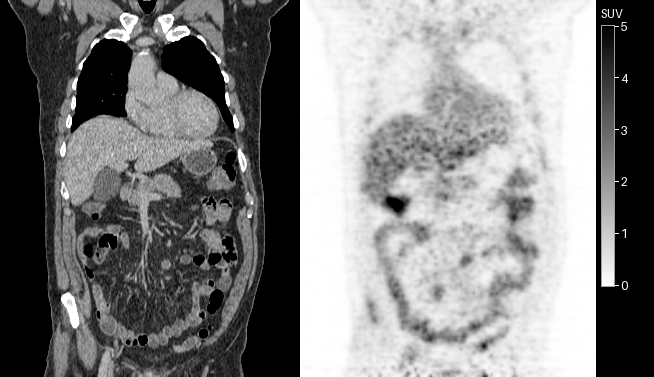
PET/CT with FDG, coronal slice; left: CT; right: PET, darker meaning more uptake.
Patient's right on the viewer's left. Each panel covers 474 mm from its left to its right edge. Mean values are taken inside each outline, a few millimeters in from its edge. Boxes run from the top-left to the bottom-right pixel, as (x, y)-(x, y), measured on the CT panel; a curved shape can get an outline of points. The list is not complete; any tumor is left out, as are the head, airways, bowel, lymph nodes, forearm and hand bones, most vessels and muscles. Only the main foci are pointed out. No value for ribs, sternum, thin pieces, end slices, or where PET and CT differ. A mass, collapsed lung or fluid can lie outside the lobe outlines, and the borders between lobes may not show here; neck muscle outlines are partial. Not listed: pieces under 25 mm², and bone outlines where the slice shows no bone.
The plane lies in the front part of the trunk.
Structures:
Gallbladder: (92, 169)-(119, 202); SUVmean 0.9
Liver: (64, 114)-(211, 205); SUVmean 2.3
Right lower lobe: (71, 124)-(77, 128)
Right middle lobe: (73, 84)-(126, 123); SUVmean 0.5
Left upper lobe: (162, 38)-(232, 128); SUVmean 0.3
Right upper lobe: (77, 39)-(131, 85); SUVmean 0.4
Pancreas: (129, 174)-(180, 203); SUVmean 1.5
Stomach: (181, 148)-(216, 173); SUVmean 0.5
Myocardium: outline (189, 88) (199, 90) (209, 96) (218, 111) (218, 127) (210, 136) (197, 138) (196, 136) (182, 134) (172, 125) (165, 112) (164, 107) (169, 96) (179, 90) (188, 90); SUVmean 1.7
Right atrium: (123, 88)-(152, 130); SUVmean 1.8
Left ventricle: (181, 96)-(213, 132); SUVmean 1.5
Right ventricle: (150, 107)-(181, 136); SUVmean 2.0
Aorta: (129, 53)-(158, 104); SUVmean 1.5
Right iliac or femoral artery: (99, 351)-(108, 376); SUVmean 1.1
Right iliac or femoral vein: (108, 362)-(112, 376)
Portal and splenic vein: (141, 191)-(161, 202) and (128, 156)-(135, 158); SUVmean 2.2
Main pulmonary artery: (156, 71)-(178, 95); SUVmean 1.2
Right iliopsoas: (77, 324)-(96, 367); SUVmean 0.6
Right hip bone: (61, 293)-(78, 327); SUVmean 1.9
Left clavicle: (158, 15)-(172, 33); SUVmean 1.1
Right clavicle: (120, 13)-(136, 33); SUVmean 1.0
Right ribs: (104, 30)-(119, 40) and (92, 39)-(98, 46) and (79, 60)-(85, 68) and (73, 79)-(77, 89) and (71, 98)-(74, 108) and (66, 114)-(70, 127) and (60, 143)-(64, 155) and (61, 182)-(68, 198)
Left ribs: (175, 26)-(188, 40) and (197, 36)-(204, 44) and (212, 54)-(219, 63) and (221, 71)-(227, 82) and (225, 94)-(228, 106) and (233, 114)-(237, 127) and (238, 150)-(246, 170)
There is also increased uptake at (182, 343)-(185, 346) (peak SUV 4.6 in this picture), outside the named organs. Uptake is also increased at (85, 197)-(105, 213) (peak above SUV 5, the top of the scale).